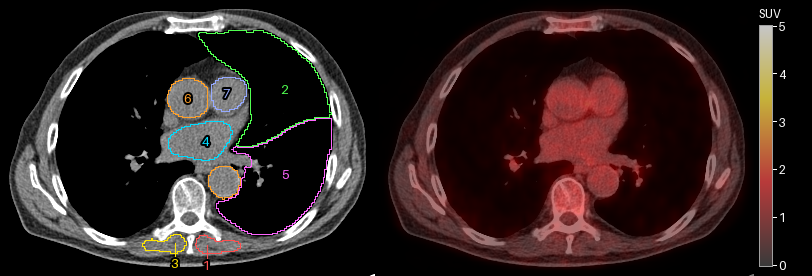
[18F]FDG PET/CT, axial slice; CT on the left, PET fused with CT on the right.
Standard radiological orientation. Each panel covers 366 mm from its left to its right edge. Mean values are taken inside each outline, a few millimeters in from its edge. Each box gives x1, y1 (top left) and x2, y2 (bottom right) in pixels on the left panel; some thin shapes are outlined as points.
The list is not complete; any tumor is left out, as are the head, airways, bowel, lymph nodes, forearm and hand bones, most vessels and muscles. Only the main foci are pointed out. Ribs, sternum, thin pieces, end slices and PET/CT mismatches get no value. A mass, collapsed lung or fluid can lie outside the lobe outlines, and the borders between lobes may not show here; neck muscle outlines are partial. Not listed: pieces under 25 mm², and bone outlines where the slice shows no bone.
Thoracic level.
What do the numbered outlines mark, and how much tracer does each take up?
1: left deep back muscles, SUVmean about 0.7
2: left upper lobe, SUVmean about 0.3
3: right deep back muscles, SUVmean about 0.7
4: left atrium, SUVmean about 1.4
5: left lower lobe, SUVmean about 0.3
6: aorta, SUVmean about 1.4
7: pulmonary artery, SUVmean about 1.3
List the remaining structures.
Right lower lobe: x1=56 y1=134 x2=192 y2=236; SUVmean about 0.3
Right middle lobe: x1=58 y1=40 x2=169 y2=145; SUVmean about 0.3
Right upper lobe: x1=128 y1=32 x2=206 y2=83; SUVmean about 0.2
Left scapula: x1=337 y1=170 x2=350 y2=187
Right scapula: x1=30 y1=165 x2=64 y2=212
Sternum: x1=173 y1=16 x2=215 y2=31
Vertebrae (parts of two levels): x1=156 y1=178 x2=221 y2=240 and x1=187 y1=235 x2=194 y2=253; SUVmean about 1.5
Right ribs: x1=61 y1=69 x2=80 y2=99 and x1=48 y1=124 x2=57 y2=153 and x1=53 y1=177 x2=67 y2=205 and x1=85 y1=229 x2=124 y2=245
Left ribs: x1=292 y1=43 x2=315 y2=62 and x1=330 y1=94 x2=340 y2=126 and x1=325 y1=155 x2=335 y2=188 and outline 312,211 315,211 314,216 300,231 286,239 276,240 283,237 290,227